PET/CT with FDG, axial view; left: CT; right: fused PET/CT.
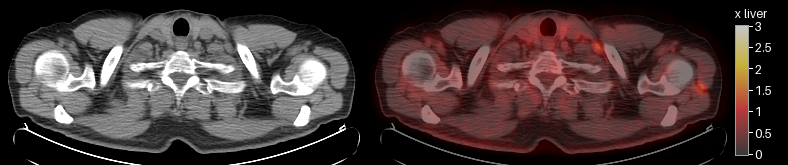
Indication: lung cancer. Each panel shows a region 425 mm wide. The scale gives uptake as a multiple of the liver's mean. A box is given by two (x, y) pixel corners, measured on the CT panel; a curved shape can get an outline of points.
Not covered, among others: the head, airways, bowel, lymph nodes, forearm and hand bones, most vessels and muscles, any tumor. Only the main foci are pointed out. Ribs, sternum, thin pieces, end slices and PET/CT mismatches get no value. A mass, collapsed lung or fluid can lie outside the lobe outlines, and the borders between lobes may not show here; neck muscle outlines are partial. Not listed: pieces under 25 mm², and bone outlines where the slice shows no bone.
The slice passes through the thoracic inlet.
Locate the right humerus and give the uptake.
At (35, 50)-(70, 89); mean uptake 0.2 times the liver's.
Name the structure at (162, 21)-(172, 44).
Right thyroid lobe.
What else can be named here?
Left clavicle: (239, 46)-(258, 79)
Right ribs: (131, 61)-(167, 71) and (130, 81)-(149, 87)
Left thyroid lobe: (191, 23)-(199, 38)
Left ribs: (193, 60)-(232, 72) and (204, 78)-(242, 92)
Vertebrae (parts of three levels): (173, 51)-(186, 57) and (160, 57)-(194, 80) and (188, 77)-(209, 94) and (148, 81)-(159, 90); mean uptake 0.6 times the liver's
Left humerus: (296, 58)-(326, 89); mean uptake 0.2 times the liver's
Left deep back muscles: (184, 91)-(209, 116); mean uptake 0.5 times the liver's
Right clavicle: (100, 47)-(120, 85)
Right scapula: (55, 66)-(95, 91) and (53, 106)-(71, 122); mean uptake 0.4 times the liver's
Right deep back muscles: (150, 87)-(172, 111); mean uptake 0.5 times the liver's
Left scapula: (271, 76)-(313, 95) and (295, 105)-(310, 125); mean uptake 0.3 times the liver's